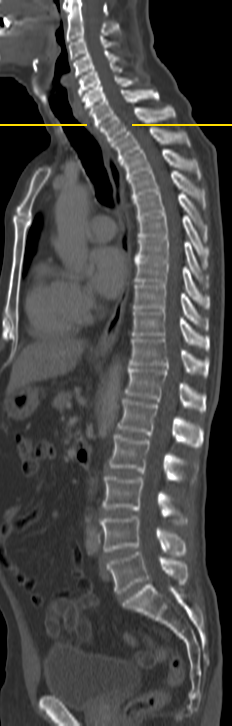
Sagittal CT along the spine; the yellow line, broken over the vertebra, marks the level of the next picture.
Level: T1.
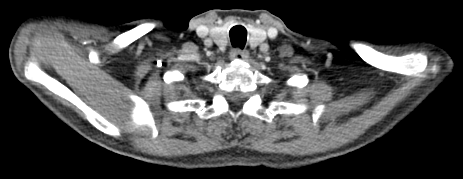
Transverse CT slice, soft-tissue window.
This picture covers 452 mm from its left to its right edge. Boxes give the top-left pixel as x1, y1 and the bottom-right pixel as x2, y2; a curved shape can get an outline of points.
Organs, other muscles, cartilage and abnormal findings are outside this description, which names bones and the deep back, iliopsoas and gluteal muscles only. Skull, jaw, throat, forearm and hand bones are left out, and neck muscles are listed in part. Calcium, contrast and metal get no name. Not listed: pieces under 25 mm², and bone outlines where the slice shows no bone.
| Structure | Location |
|---|---|
| part of C7 | x1=231 y1=60 x2=249 y2=67 |
| T1 vertebra | x1=219 y1=68 x2=255 y2=91 |
| part of T2 | x1=243 y1=95 x2=272 y2=120 and x1=199 y1=97 x2=227 y2=117 |
| left 1st rib | x1=287 y1=75 x2=307 y2=87 and x1=258 y1=74 x2=269 y2=82 |
| left 2nd rib | x1=268 y1=103 x2=304 y2=113 |
| right 1st rib | x1=163 y1=72 x2=182 y2=82 and x1=205 y1=68 x2=219 y2=82 |
| right 2nd rib | x1=168 y1=100 x2=204 y2=110 |
| left clavicle | x1=354 y1=43 x2=425 y2=74 |
| right clavicle | x1=112 y1=23 x2=153 y2=47 |
| right scapula | outline 47,35 64,47 48,57 42,63 42,69 114,124 119,129 118,134 103,131 70,101 28,76 26,67 32,47 39,38 and x1=132 y1=98 x2=155 y2=135 and x1=86 y1=48 x2=100 y2=63 |
| left deep back muscles | x1=240 y1=117 x2=272 y2=142 |
| right deep back muscles | x1=197 y1=115 x2=230 y2=144 |